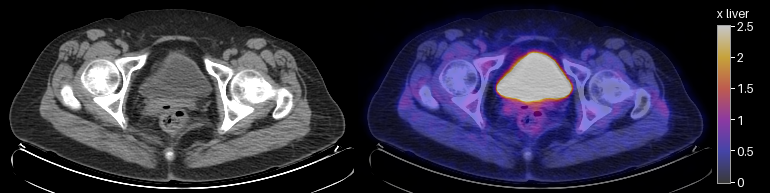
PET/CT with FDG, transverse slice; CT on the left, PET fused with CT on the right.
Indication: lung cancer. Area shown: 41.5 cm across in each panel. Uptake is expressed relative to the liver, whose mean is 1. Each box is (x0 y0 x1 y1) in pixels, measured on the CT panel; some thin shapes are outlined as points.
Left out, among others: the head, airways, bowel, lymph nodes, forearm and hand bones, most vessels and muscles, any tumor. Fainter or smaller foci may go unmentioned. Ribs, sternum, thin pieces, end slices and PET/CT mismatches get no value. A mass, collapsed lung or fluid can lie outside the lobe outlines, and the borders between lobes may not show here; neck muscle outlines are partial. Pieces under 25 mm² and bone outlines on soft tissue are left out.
The slice passes through the pelvis.
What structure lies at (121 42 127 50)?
Right femoral vein.
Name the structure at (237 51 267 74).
Left iliopsoas, mean uptake 0.5 times the liver's.
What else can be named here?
Right gluteus medius: (52 76 62 99)
Right iliopsoas: (90 41 115 56); mean uptake 0.6 times the liver's
Right acetabulum, superior pubic ramus and ischium: outline 137,56 144,57 143,63 131,72 123,94 121,114 125,124 122,127 94,98 109,93 122,82 122,74 115,64 117,59; mean uptake 0.7 times the liver's
Left femur: (230 70 291 117); mean uptake 0.4 times the liver's
Left gluteus maximus: outline 301,107 308,113 308,122 304,132 296,138 220,163 193,167 187,160 188,153 197,146 262,130 285,120; mean uptake 0.4 times the liver's
Left acetabulum, superior pubic ramus and ischium: outline 207,61 232,70 225,86 226,94 252,108 250,113 223,132 221,127 225,111 222,95 217,79 207,69; mean uptake 0.6 times the liver's
Right gluteus maximus: outline 47,102 84,122 129,138 149,152 152,157 151,165 143,166 131,162 61,132 43,114 43,107; mean uptake 0.5 times the liver's
Left femoral vein: (223 50 230 59)
Right femur: (81 59 119 96) and (62 87 78 106); mean uptake 0.5 times the liver's
Left femoral artery: (230 48 236 54)
Right femoral artery: (115 39 121 44)
Urinary bladder: (140 53 211 96); peak above 2.5 times the liver's mean, the top of the scale